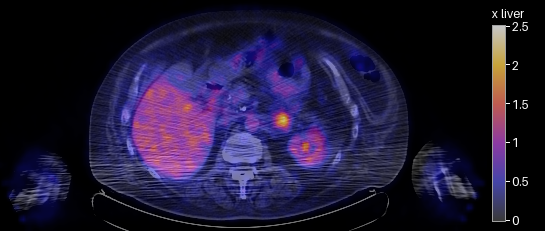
18F-FDG PET/CT, transverse slice; fused image.
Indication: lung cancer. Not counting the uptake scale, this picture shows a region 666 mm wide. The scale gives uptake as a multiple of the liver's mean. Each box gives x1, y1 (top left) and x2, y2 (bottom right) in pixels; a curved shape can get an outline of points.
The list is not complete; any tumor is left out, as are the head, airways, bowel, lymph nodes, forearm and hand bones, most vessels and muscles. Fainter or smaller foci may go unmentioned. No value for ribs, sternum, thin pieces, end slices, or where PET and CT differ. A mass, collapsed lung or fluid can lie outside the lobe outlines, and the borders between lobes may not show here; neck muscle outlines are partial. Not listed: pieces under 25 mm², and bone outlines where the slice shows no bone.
The slice passes through the abdomen.
Left kidney, x1=287 y1=133 x2=320 y2=165, mean uptake 1.0 times the liver's. Liver, x1=132 y1=63 x2=215 y2=178, mean uptake on this slice 1.0 times the whole liver's mean. The pancreas is at outline 290,96 302,103 306,111 313,113 315,118 322,120 323,123 314,125 311,121 297,117 284,100 and x1=223 y1=81 x2=247 y2=103, mean uptake 0.5 times the liver's. Spleen at x1=332 y1=147 x2=335 y2=152. The stomach is at x1=208 y1=57 x2=261 y2=85, mean uptake 0.5 times the liver's. The aorta is at x1=245 y1=114 x2=259 y2=131, mean uptake 0.8 times the liver's. Inferior vena cava: x1=217 y1=115 x2=232 y2=123. Portal and splenic vein: x1=239 y1=91 x2=249 y2=99. Left deep back muscles, x1=248 y1=174 x2=296 y2=206, mean uptake 0.3 times the liver's. Right deep back muscles, x1=189 y1=179 x2=237 y2=206, mean uptake 0.3 times the liver's. Left psoas: x1=265 y1=153 x2=268 y2=161. Right psoas: x1=216 y1=152 x2=221 y2=164. Vertebrae (parts of two levels): x1=234 y1=133 x2=259 y2=145 and x1=224 y1=155 x2=253 y2=162 and x1=253 y1=167 x2=257 y2=172 and x1=232 y1=171 x2=252 y2=198. Right ribs: x1=122 y1=114 x2=126 y2=122 and x1=127 y1=143 x2=132 y2=153 and x1=149 y1=168 x2=158 y2=177. The left ribs are at x1=353 y1=125 x2=357 y2=137 and x1=333 y1=154 x2=340 y2=163.
Further areas of uptake in the abdomen or pelvis: x1=281 y1=117 x2=284 y2=122; peak uptake 2.2 times the liver's mean.